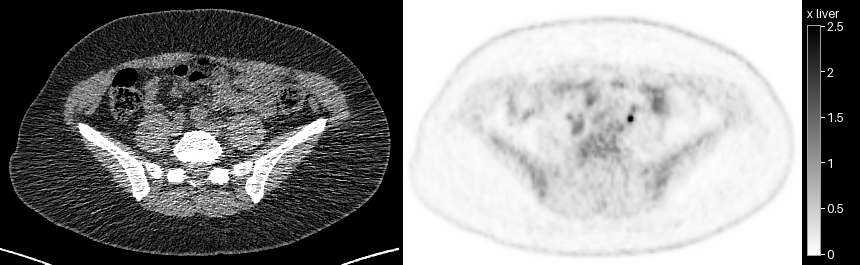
PET/CT with FDG, axial slice; left: CT; right: PET, darker meaning more uptake.
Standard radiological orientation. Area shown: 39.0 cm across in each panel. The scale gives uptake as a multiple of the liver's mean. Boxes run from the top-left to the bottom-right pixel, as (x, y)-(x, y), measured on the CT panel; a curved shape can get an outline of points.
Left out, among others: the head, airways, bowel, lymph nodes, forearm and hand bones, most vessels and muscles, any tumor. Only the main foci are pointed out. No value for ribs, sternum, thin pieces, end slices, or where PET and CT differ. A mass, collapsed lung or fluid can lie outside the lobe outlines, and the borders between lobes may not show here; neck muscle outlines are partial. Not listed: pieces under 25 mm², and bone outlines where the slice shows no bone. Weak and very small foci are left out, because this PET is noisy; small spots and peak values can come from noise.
Level of the iliac crests.
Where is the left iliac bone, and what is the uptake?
Outline (320, 118) (325, 119) (321, 131) (300, 142) (275, 163) (264, 181) (261, 198) (255, 202) (245, 186) (256, 161); about 0.7 x liver.
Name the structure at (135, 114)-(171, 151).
Right psoas muscle, about 0.3 x liver.
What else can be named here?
Left gluteus medius: (268, 138)-(318, 190); about 0.3 x liver
Sacrum: (230, 161)-(251, 176) and (146, 163)-(162, 177) and (211, 169)-(228, 180) and (168, 169)-(183, 179)
Right paraspinal muscles: (149, 184)-(193, 216); about 0.3 x liver
Right iliac bone: outline (79, 123) (86, 124) (140, 162) (147, 182) (146, 195) (139, 200) (134, 196) (125, 168) (109, 152) (81, 134); about 0.7 x liver
Left psoas muscle: (225, 114)-(262, 148); about 0.3 x liver
Right iliacus muscle: (109, 137)-(134, 154)
Left paraspinal muscles: (205, 188)-(247, 216); about 0.3 x liver
Left iliac artery: (214, 118)-(225, 128)
Right iliac vein: (172, 120)-(182, 136)
Left iliac vein: (195, 121)-(222, 137)
Right gluteus medius: outline (85, 143) (99, 147) (121, 164) (127, 177) (127, 187) (120, 187) (115, 182) (105, 167) (86, 151); about 0.3 x liver
Right iliac artery: (174, 110)-(185, 120)
Left iliacus muscle: (259, 134)-(287, 154)
Vertebra: (174, 130)-(221, 160) and (212, 178)-(220, 182); about 1.0 x liver